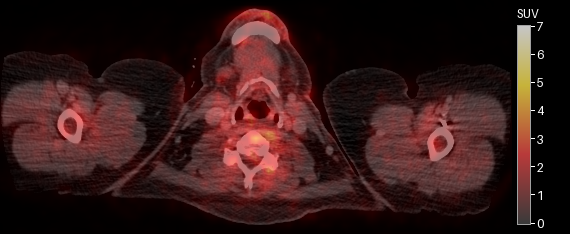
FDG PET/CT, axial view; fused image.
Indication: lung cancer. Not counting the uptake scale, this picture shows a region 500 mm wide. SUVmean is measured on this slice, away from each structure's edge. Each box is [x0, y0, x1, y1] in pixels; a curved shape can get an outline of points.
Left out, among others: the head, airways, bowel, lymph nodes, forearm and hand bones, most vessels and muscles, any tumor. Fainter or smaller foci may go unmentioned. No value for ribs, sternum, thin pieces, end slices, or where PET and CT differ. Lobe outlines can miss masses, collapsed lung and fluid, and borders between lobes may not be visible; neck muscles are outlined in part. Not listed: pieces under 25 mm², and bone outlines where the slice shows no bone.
Level of the middle cervical spine.
| Structure | Location | Uptake |
|---|---|---|
| left deep back muscles (part) | [255, 169, 283, 193] | SUVmean 2.0 |
| right deep back muscles (part) | [206, 164, 240, 188] | SUVmean 1.5 |
| left humerus | [427, 122, 453, 161] | SUVmean 1.6 |
| right humerus | [58, 109, 82, 143] | SUVmean 1.7 |
| cervical vertebrae (parts of two levels) | [241, 132, 264, 145] and outline 238,142 250,151 268,143 268,153 278,156 274,170 264,167 254,172 249,188 244,185 245,175 241,168 235,162 224,162 224,149 237,152 | SUVmean 2.6 |